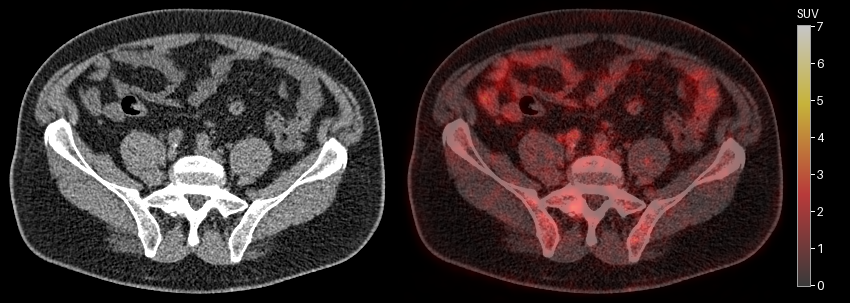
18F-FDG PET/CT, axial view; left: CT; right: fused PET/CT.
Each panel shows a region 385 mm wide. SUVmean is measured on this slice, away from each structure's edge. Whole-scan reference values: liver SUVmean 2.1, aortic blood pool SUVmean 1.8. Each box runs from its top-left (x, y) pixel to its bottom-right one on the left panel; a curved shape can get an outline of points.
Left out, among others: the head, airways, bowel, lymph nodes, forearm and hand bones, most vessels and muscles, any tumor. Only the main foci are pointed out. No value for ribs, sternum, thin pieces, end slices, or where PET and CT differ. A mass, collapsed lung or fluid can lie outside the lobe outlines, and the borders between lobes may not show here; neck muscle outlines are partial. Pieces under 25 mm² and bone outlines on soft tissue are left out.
Pelvis.
The left iliac artery is at (198, 133) to (211, 145). Right iliac artery at (167, 129) to (182, 148). The left iliac vein is at (197, 143) to (222, 162). The right iliac vein is at (167, 147) to (176, 160). Left deep back muscles, (200, 223) to (225, 262), SUVmean 0.7. Right deep back muscles, (160, 221) to (188, 259), SUVmean 0.7. Right gluteus maximus (104, 234) to (136, 253): SUVmean 0.5. The left gluteus medius is at (257, 173) to (339, 239), SUVmean 0.5. Right gluteus medius outline (49, 153) (56, 153) (123, 204) (133, 217) (134, 228) (131, 231) (117, 228) (70, 202) (50, 174) (47, 165): SUVmean 0.6. Left psoas (229, 138) to (270, 180): SUVmean 0.8. Left iliacus outline (315, 149) (319, 152) (307, 171) (270, 196) (257, 196) (258, 189): SUVmean 0.6. Right iliopsoas (78, 132) to (163, 186): SUVmean 0.9. Left ilium outline (331, 137) (347, 153) (343, 168) (323, 179) (301, 183) (267, 209) (254, 226) (242, 256) (234, 262) (229, 238) (247, 209) (254, 201) (276, 197) (288, 189) (314, 165) (324, 141): SUVmean 1.4. The right ilium is at outline (61, 117) (68, 121) (77, 149) (95, 172) (118, 186) (136, 190) (159, 226) (160, 242) (154, 256) (144, 253) (137, 221) (117, 193) (61, 156) (48, 140) (46, 142) (44, 132) (47, 126), SUVmean 1.5. The sacrum is at (143, 180) to (246, 233), SUVmean 1.6. Vertebra (175, 157) to (222, 174): SUVmean 1.7.